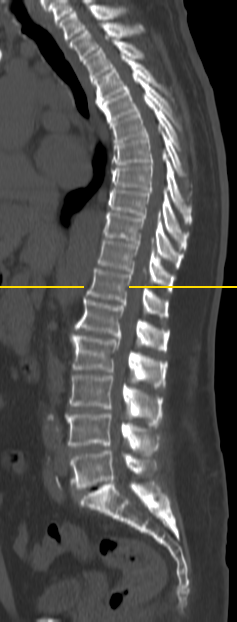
Sagittal CT along the spine; the yellow line, broken over the vertebra, marks the level of the next picture.
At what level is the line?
The line crosses the T12 vertebral body.
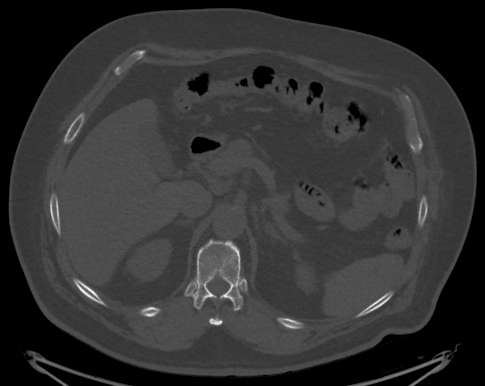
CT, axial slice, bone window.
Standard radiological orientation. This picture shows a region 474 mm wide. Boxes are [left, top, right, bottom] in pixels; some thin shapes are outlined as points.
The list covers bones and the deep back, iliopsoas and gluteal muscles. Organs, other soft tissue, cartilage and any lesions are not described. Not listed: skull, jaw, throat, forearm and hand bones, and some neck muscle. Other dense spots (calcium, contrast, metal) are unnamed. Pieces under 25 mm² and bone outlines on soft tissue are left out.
| Structure | Location |
|---|---|
| part of T11 | [210, 317, 221, 325] |
| T12 vertebra | [194, 240, 242, 309] |
| left 8th rib | [411, 143, 421, 152] |
| left 9th rib | [418, 197, 426, 227] |
| left 10th rib | [356, 293, 392, 317] |
| left 11th rib | [277, 318, 301, 328] |
| left 12th rib | [239, 279, 246, 291] |
| right 8th rib | [64, 114, 83, 144] |
| right 9th rib | [50, 194, 59, 234] |
| right 10th rib | [74, 279, 105, 305] |
| right 11th rib | [140, 307, 160, 316] |
| right 12th rib | [185, 281, 195, 295] |
| left deep back muscles | [225, 306, 295, 350] |
| right deep back muscles | [138, 302, 208, 345] |